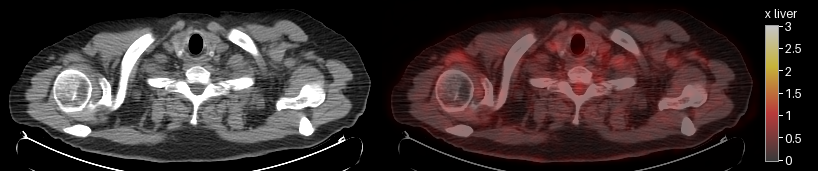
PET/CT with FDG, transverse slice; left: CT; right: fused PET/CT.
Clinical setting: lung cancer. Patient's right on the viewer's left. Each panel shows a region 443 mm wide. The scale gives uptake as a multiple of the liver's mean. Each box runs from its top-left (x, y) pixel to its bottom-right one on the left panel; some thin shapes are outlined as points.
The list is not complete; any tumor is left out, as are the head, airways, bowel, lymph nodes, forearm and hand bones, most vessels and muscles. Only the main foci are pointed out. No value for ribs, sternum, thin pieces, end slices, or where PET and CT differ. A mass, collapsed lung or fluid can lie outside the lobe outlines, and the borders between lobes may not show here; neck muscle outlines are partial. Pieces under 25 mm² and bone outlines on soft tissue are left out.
Lower neck and top of the chest.
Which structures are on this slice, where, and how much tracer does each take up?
The right lobe of the thyroid is at (173, 41) to (180, 55). The left paraspinal muscles are at (201, 99) to (223, 124), about 0.4 x liver. The right paraspinal muscles are at (166, 94) to (188, 121), about 0.4 x liver. Left clavicle at (230, 31) to (257, 54). Right clavicle, outline (146, 35) (149, 35) (151, 41) (138, 55) (129, 71) (122, 101) (115, 109) (110, 110) (108, 108) (120, 88) (124, 57) (133, 43), about 0.2 x liver. Left humerus: (307, 81) to (323, 90). The right humerus is at (54, 69) to (91, 112), about 0.2 x liver. Left scapula, (277, 85) to (324, 112) and (300, 116) to (313, 134), about 0.3 x liver. Right scapula: (84, 81) to (112, 112) and (64, 125) to (89, 135). Vertebrae (parts of two levels): (185, 66) to (209, 81) and outline (170, 82) (184, 82) (195, 96) (201, 95) (209, 85) (226, 88) (228, 93) (211, 95) (203, 100) (196, 110) (193, 124) (192, 101) (179, 91) (167, 91) (165, 88). The right rib is at (147, 78) to (173, 86). Left rib: (219, 76) to (254, 89).